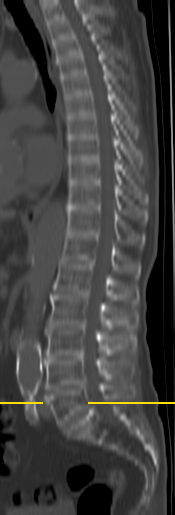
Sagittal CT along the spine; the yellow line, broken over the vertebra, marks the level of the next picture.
Level: L5.
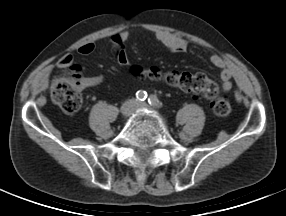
CT, axial slice, soft-tissue window.
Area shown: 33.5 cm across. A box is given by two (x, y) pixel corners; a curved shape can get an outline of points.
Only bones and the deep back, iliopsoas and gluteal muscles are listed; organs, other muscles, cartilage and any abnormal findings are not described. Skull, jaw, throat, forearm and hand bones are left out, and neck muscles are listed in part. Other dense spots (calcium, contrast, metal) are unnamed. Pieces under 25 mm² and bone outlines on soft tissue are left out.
The L5 vertebra is at (113, 110)-(178, 146) and (153, 155)-(164, 166) and (121, 155)-(132, 164). The left ilium is at outline (255, 103) (263, 107) (262, 129) (208, 155) (195, 170) (193, 183) (177, 190) (175, 177) (184, 168) (192, 150) (213, 148) (227, 141) (251, 117) (256, 116) (252, 111). Right ilium at outline (28, 101) (34, 103) (45, 127) (62, 142) (70, 146) (92, 147) (96, 160) (110, 176) (108, 189) (92, 181) (91, 171) (79, 155) (23, 120) (22, 109). Sacrum at (93, 143)-(130, 158) and (160, 146)-(187, 161). Left deep back muscles at (148, 169)-(173, 194). The right deep back muscles are at (112, 166)-(137, 194). Left gluteus medius: outline (249, 135) (256, 135) (251, 146) (207, 177) (198, 177) (198, 170) (207, 159). The right gluteus medius is at outline (26, 126) (80, 159) (88, 169) (87, 176) (80, 176) (61, 164) (28, 135). Left psoas at (176, 105)-(203, 139). Left iliacus at (204, 133)-(227, 145). Right psoas: (90, 103)-(116, 136). Right iliopsoas: (72, 139)-(84, 143).